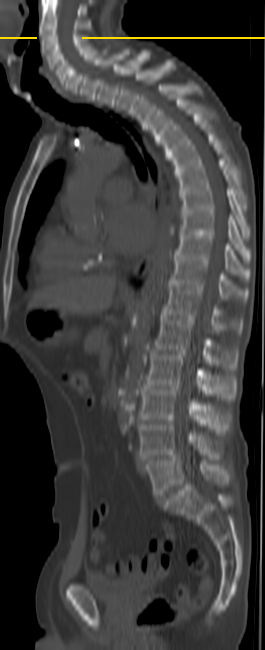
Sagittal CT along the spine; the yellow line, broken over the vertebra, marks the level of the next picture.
The line runs through the body of C3.
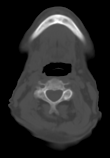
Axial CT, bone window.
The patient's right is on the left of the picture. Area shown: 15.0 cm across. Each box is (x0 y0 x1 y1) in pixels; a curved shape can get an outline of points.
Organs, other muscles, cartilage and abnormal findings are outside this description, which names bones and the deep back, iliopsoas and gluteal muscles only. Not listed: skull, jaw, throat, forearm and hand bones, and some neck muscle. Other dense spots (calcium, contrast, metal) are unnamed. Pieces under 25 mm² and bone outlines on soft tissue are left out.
The C3 vertebra is at (34 79 71 113).